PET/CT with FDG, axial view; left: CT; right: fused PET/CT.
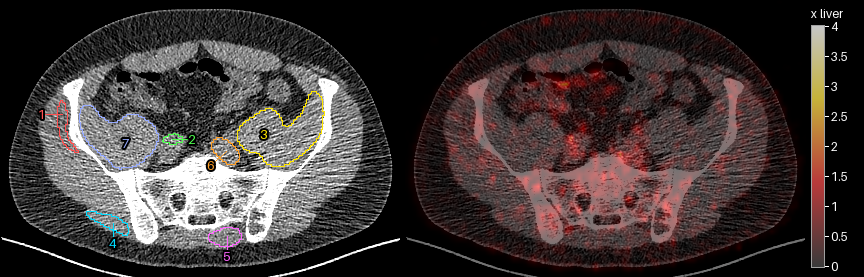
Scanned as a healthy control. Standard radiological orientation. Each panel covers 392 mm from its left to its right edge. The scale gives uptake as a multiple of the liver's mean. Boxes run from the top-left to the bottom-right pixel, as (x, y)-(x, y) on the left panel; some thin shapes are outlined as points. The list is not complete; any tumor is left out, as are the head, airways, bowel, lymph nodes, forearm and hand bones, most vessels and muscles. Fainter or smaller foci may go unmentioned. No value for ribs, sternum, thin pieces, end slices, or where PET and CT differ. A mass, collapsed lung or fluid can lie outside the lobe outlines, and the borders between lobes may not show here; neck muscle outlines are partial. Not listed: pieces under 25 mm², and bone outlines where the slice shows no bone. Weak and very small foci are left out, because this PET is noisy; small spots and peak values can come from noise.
Pelvis.
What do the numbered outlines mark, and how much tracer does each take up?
1: right gluteus minimus
2: right iliac artery
3: left iliopsoas muscle, about 0.2 x liver
4: right gluteus maximus, about 0.2 x liver
5: left paraspinal muscles, about 0.2 x liver
6: left iliac vein, about 0.7 x liver
7: right iliopsoas muscle, about 0.2 x liver
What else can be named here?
Left iliac artery: (226, 131)-(236, 141)
Right iliac vein: (159, 142)-(176, 161); about 1.0 x liver
Right paraspinal muscles: (162, 227)-(201, 247); about 0.2 x liver
Left gluteus maximus: (273, 214)-(312, 235); about 0.2 x liver
Left gluteus medius: (279, 103)-(361, 213); about 0.2 x liver
Right gluteus medius: (40, 128)-(125, 215); about 0.3 x liver
Left iliac bone: outline (319, 79) (329, 79) (338, 85) (330, 105) (332, 133) (329, 141) (285, 182) (262, 239) (248, 241) (248, 211) (265, 192) (269, 170) (290, 170) (313, 149) (322, 133) (325, 111); about 0.6 x liver
Right iliac bone: outline (76, 79) (82, 79) (78, 93) (78, 122) (82, 138) (117, 171) (136, 170) (133, 171) (135, 190) (152, 213) (158, 233) (148, 244) (137, 238) (128, 203) (116, 180) (69, 136) (71, 114) (63, 86); about 0.6 x liver
Sacrum: (136, 154)-(267, 229); about 0.5 x liver